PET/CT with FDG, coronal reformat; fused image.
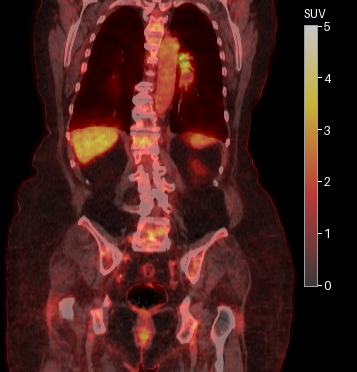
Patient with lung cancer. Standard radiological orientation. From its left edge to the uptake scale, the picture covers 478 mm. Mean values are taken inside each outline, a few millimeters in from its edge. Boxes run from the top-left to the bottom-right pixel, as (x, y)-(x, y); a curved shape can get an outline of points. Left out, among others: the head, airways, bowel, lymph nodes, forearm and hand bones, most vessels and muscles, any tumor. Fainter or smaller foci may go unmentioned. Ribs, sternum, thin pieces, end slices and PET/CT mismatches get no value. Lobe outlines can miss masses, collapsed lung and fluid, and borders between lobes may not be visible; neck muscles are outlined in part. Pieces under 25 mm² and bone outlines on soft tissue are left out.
The plane lies in the back part of the trunk.
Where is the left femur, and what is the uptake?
At (211, 305)-(234, 371); SUVmean 0.5.
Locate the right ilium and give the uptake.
Outline (82, 216) (111, 244) (115, 251) (116, 264) (106, 274) (102, 274) (99, 269) (99, 247) (92, 233) (83, 225) (77, 224) (77, 221); SUVmean 1.5.
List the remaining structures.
Right iliacus: (97, 226)-(110, 239)
Right femur: (59, 298)-(72, 320); SUVmean 0.7
Right hip bone: (102, 297)-(109, 306)
Right ischium: (90, 307)-(105, 334); SUVmean 1.4
Right gluteus maximus: (52, 267)-(71, 297); SUVmean 0.7
Right psoas: (125, 154)-(131, 174)
Aorta: (154, 37)-(177, 113); SUVmean 2.2
Vertebrae (parts of 16 levels): (152, 0)-(159, 3) and (138, 0)-(153, 11) and (159, 2)-(171, 11) and (146, 18)-(163, 32) and (145, 32)-(162, 46) and (145, 47)-(157, 59) and (149, 61)-(154, 64) and (139, 84)-(149, 85) and (139, 88)-(150, 97) and (133, 100)-(153, 115) and (131, 116)-(158, 131) and (131, 133)-(158, 150) and (133, 151)-(142, 162) and (146, 151)-(156, 162) and (153, 163)-(165, 189) and (129, 167)-(148, 192) and outline (161, 179) (164, 179) (168, 184) (173, 184) (174, 189) (170, 192) (164, 190) (160, 203) (154, 196) (148, 206) (145, 198) (140, 196) (138, 181) (144, 192) (148, 193) (151, 190) (157, 191) (160, 189) and (159, 195)-(171, 211) and (123, 197)-(152, 213) and (134, 214)-(169, 241) and (162, 218)-(167, 220); SUVmean 1.9
Spleen: (189, 135)-(214, 148); SUVmean 2.5
Left lower lobe: (170, 40)-(227, 139); SUVmean 0.7
Sacrum: (132, 239)-(167, 252) and (117, 251)-(120, 260); SUVmean 1.6
Right gluteus medius: (54, 225)-(95, 271); SUVmean 0.6
Right upper lobe: (95, 7)-(143, 41); SUVmean 0.5
Right lower lobe: (69, 40)-(143, 131); SUVmean 0.7
Right ribs: (109, 0)-(138, 8) and (143, 14)-(147, 20) and (96, 16)-(103, 24) and (90, 33)-(94, 41) and (85, 49)-(89, 57) and (81, 63)-(86, 73) and (75, 82)-(78, 92) and (69, 105)-(72, 115) and (65, 132)-(69, 139) and (70, 160)-(73, 166)
Left ribs: (173, 0)-(181, 6) and (198, 4)-(208, 13) and (164, 16)-(167, 22) and (212, 23)-(217, 29) and (217, 39)-(221, 45) and (220, 53)-(224, 60) and (222, 68)-(225, 76) and (222, 88)-(225, 96) and (224, 111)-(227, 122) and (226, 139)-(228, 146) and (219, 167)-(222, 173) and (214, 181)-(217, 185)
Left hip bone: (176, 295)-(195, 343); SUVmean 1.5
Left gluteus maximus: (229, 283)-(233, 290)
Liver: (72, 126)-(117, 162); SUVmean 3.1
Left upper lobe: (170, 4)-(217, 50); SUVmean 0.5
Left ilium: outline (220, 228) (224, 228) (227, 233) (226, 236) (217, 239) (206, 249) (200, 263) (198, 278) (196, 282) (190, 282) (183, 269) (184, 261) (190, 251) (203, 246); SUVmean 1.7
Right scapula: outline (82, 0) (95, 0) (95, 1) (93, 1) (92, 3) (88, 3) (86, 5) (86, 6) (84, 7) (83, 10) (81, 12) (81, 15) (80, 16) (80, 20) (76, 28) (76, 31) (75, 32) (75, 36) (73, 39) (73, 41) (72, 42) (72, 45) (70, 49) (70, 53) (69, 54) (69, 62) (68, 64) (65, 64) (64, 62) (64, 60) (65, 59) (65, 47) (67, 43) (67, 37) (68, 36) (68, 32) (70, 29) (70, 26) (72, 25) (73, 23) (75, 23) (77, 19) (79, 18) (79, 16) (82, 10); SUVmean 1.0
Left scapula: outline (217, 0) (227, 0) (226, 2) (226, 6) (227, 7) (227, 11) (228, 12) (228, 17) (230, 19) (231, 22) (236, 26) (238, 30) (238, 34) (239, 35) (239, 43) (240, 44) (240, 52) (241, 53) (241, 55) (240, 56) (240, 66) (238, 68) (238, 69) (237, 69) (236, 67) (236, 46) (234, 43) (234, 37) (231, 31) (231, 26) (229, 24) (229, 21) (228, 20) (228, 14) (226, 11) (226, 9) (225, 7) (223, 6) (223, 5) (220, 1) (217, 1)
Left iliacus: (194, 237)-(205, 245)
Left gluteus medius: (206, 237)-(244, 296); SUVmean 0.6
There is a focus of increased uptake in the chest, left of the midline, next to the left lower lobe and the aorta (peak SUV 4.1 in this picture), at (179, 56)-(185, 64).